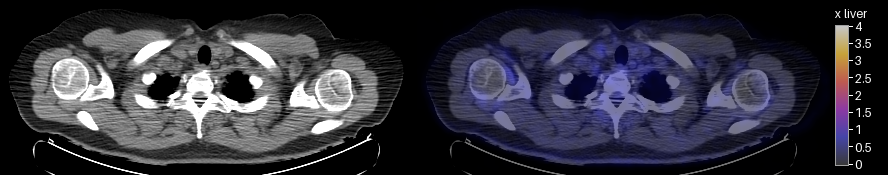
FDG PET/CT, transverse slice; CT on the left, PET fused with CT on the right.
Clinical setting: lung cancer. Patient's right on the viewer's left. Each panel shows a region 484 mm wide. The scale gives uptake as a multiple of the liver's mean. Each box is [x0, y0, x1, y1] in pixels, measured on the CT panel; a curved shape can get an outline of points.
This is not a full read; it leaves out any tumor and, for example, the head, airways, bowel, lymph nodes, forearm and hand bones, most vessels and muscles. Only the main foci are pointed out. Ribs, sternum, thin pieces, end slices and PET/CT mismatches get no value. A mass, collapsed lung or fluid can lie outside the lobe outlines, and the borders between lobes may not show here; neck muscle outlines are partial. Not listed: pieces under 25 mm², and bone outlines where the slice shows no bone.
Level of the thoracic inlet.
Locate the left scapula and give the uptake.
At [290, 83, 320, 108] and [313, 119, 340, 132]; about 0.3 x liver.
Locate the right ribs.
At [143, 73, 155, 84] and [167, 93, 180, 104] and [135, 95, 156, 108].
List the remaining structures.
Right scapula: [78, 69, 113, 100] and [77, 111, 96, 128]; about 0.4 x liver
Left lobe of the thyroid: [206, 42, 221, 56]
Right clavicle: [135, 41, 168, 64]
Right paraspinal muscles: [169, 110, 194, 133]; about 0.4 x liver
Upper lobe of the right lung: [150, 74, 177, 99]
Right humerus: [53, 59, 88, 100]; about 0.2 x liver
Left paraspinal muscles: [204, 111, 227, 135]; about 0.4 x liver
Vertebrae (parts of two levels): [187, 72, 213, 91] and outline 185,94 190,94 198,108 205,103 208,94 212,95 228,111 209,109 201,118 201,135 198,137 193,114 185,108 170,107; about 0.6 x liver
Right lobe of the thyroid: [189, 41, 203, 54]
Upper lobe of the left lung: [224, 72, 251, 101]
Left humerus: [315, 70, 352, 111]; about 0.2 x liver
Left clavicle: outline 241,43 249,44 263,51 274,64 266,67 235,44
Left ribs: [249, 76, 261, 88] and [219, 95, 266, 112]